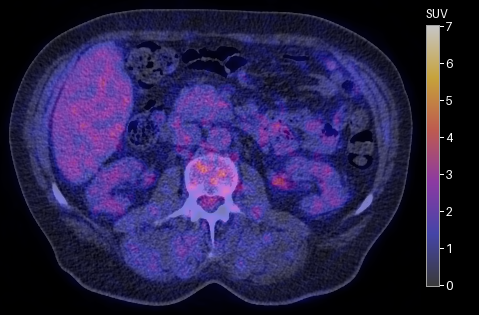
[18F]FDG PET/CT, transverse slice; PET fused with CT.
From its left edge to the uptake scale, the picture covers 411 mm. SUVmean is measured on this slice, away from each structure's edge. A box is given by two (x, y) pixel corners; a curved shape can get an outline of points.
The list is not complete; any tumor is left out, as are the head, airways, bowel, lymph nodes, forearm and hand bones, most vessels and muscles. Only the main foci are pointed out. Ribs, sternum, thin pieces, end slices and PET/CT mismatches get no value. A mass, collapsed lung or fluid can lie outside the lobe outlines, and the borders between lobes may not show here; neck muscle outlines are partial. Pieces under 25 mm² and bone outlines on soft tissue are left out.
Abdomen.
Left kidney, (285, 157)-(344, 213), SUVmean about 1.9. Right kidney, (85, 157)-(141, 213), SUVmean about 2.0. Liver, (53, 41)-(132, 183), SUVmean about 2.3. Pancreas (175, 84)-(227, 119): SUVmean about 1.9. The aorta is at (207, 126)-(231, 150), SUVmean about 1.8. The inferior vena cava is at (172, 123)-(200, 145), SUVmean about 1.9. Left deep back muscles, (219, 221)-(301, 279), SUVmean about 1.0. The right deep back muscles are at (124, 223)-(207, 276), SUVmean about 1.4. The left psoas is at (241, 166)-(267, 210), SUVmean about 1.1. Right psoas, (150, 167)-(180, 211), SUVmean about 1.0. Vertebra, (170, 154)-(238, 240), SUVmean about 2.5. Right rib at (53, 184)-(66, 203). Left rib: (356, 194)-(372, 213).